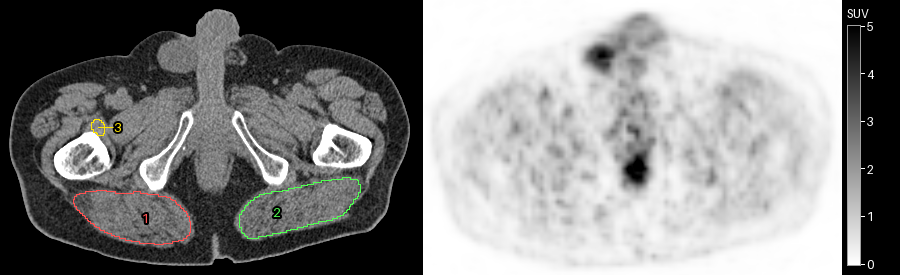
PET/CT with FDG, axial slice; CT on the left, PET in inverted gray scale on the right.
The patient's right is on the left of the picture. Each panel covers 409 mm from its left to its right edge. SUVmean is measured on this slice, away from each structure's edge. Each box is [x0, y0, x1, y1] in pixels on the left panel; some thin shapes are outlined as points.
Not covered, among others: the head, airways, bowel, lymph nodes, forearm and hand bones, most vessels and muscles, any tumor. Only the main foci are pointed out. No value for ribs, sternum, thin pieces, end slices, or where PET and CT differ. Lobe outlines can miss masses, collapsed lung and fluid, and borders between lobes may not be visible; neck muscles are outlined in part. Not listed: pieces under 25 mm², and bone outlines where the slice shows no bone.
The slice passes through the pelvis.
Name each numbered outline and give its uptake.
1: right gluteus maximus, mean SUV 0.8
2: left gluteus maximus, mean SUV 0.8
3: right iliopsoas muscle
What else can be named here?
Left ischiopubic ramus and ischium: outline 234,111 243,116 247,130 259,147 286,160 286,175 281,183 270,184 262,175 261,168 231,123; mean SUV 1.1
Right ischiopubic ramus and ischium: outline 185,111 192,113 192,124 170,160 163,187 151,189 141,175 141,164 160,154 173,141; mean SUV 0.9
Left femur: [313, 124, 371, 167]; mean SUV 1.0
Right femur: [54, 132, 110, 179]; mean SUV 0.8
Further areas of uptake in the abdomen or pelvis: [203, 156, 222, 180] and [175, 51, 184, 58]; highest among them: peak above the display maximum of SUV 5.